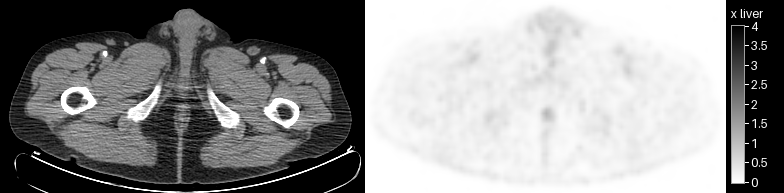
PET/CT with FDG, transverse slice; left: CT; right: PET, darker meaning more uptake.
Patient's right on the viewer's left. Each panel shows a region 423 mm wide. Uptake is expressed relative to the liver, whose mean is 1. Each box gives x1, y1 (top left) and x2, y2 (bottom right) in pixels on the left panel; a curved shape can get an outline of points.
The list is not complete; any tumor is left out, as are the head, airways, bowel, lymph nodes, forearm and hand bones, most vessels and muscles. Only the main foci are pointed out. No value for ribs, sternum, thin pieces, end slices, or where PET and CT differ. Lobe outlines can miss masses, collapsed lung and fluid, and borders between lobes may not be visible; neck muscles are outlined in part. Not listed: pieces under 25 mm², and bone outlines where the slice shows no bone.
The slice passes through the pelvis.
The left gluteus maximus is at x1=203 y1=133 x2=295 y2=166, mean uptake 0.2 times the liver's. Right gluteus maximus x1=60 y1=123 x2=155 y2=163: mean uptake 0.2 times the liver's. The left ischium is at x1=207 y1=89 x2=238 y2=128, mean uptake 0.3 times the liver's. The right inferior pubic (ischiopubic) ramus and ischium are at x1=128 y1=85 x2=160 y2=121, mean uptake 0.3 times the liver's. Left femur x1=264 y1=98 x2=299 y2=126: mean uptake 0.2 times the liver's. Right femur, x1=61 y1=86 x2=96 y2=114, mean uptake 0.3 times the liver's.